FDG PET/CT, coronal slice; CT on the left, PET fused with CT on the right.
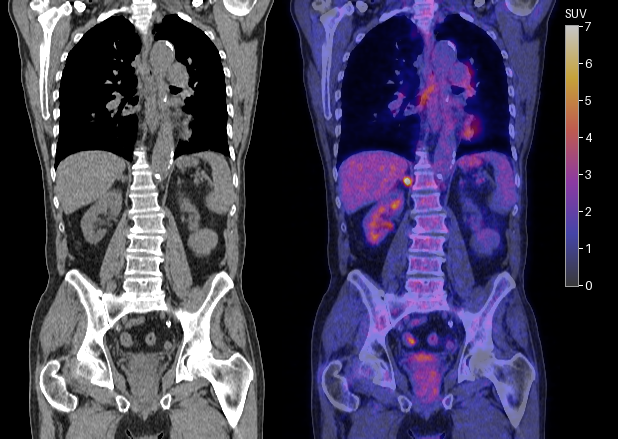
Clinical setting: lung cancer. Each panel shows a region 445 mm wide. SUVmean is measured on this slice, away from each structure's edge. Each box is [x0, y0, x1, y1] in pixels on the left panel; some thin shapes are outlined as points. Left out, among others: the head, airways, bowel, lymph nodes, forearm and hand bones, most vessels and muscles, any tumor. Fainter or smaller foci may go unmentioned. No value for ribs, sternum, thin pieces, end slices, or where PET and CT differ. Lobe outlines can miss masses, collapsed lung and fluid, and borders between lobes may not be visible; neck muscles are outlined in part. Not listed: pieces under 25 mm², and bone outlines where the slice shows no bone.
The plane lies in the middle of the trunk.
On this slice:
Left adrenal gland: [177, 178, 179, 183]
Right adrenal gland: [116, 174, 126, 181]; no mean, as the focus overlaps it
Left kidney: [177, 195, 199, 230]
Right kidney: [80, 189, 121, 243]; SUVmean 2.8
Liver: [57, 152, 124, 213]; SUVmean 2.6
Left lower lobe: [174, 105, 228, 158]; SUVmean 0.7
Right lower lobe: [55, 92, 136, 166] and [115, 81, 135, 95] and [128, 98, 137, 106]; SUVmean 0.6
Left upper lobe: [154, 15, 225, 110]; SUVmean 0.6
Right upper lobe: [59, 17, 139, 100]; SUVmean 0.5
Pancreas: [194, 178, 199, 183]
Spleen: [197, 152, 232, 213] and [177, 158, 184, 172]; SUVmean 1.9
Stomach: [183, 158, 197, 166]
Aorta: [151, 111, 173, 177] and [149, 43, 174, 100]; SUVmean 1.8
Portal and splenic vein: [201, 171, 206, 175]
Pulmonary artery: [168, 64, 186, 85]; SUVmean 2.0
Left gluteus medius: [224, 291, 243, 346]; SUVmean 1.0
Right gluteus medius: [40, 281, 76, 363]; SUVmean 1.1
Left gluteus minimus: [208, 304, 226, 352]; SUVmean 1.2
Right gluteus minimus: [66, 313, 86, 357]; SUVmean 1.4
Left iliopsoas: [165, 214, 209, 310]; SUVmean 1.1
Right psoas: [101, 214, 127, 284]; SUVmean 1.0
Left ilium and acetabulum: outline 221,270 232,281 232,286 216,300 209,311 207,337 211,348 207,354 194,355 190,358 187,364 193,375 190,380 176,382 177,360 184,340 184,332 179,320 180,313 183,310 194,311 200,307 205,296 210,292 210,285 215,274; SUVmean 1.5
Left inferior pubic (ischiopubic) ramus and ischium: [160, 394, 170, 408]; SUVmean 1.7
Right ilium and acetabulum: [66, 268, 113, 391]; SUVmean 1.4
Right inferior pubic (ischiopubic) ramus and ischium: [115, 396, 129, 412]; SUVmean 1.1
Sacrum: [101, 293, 169, 325] and [171, 308, 178, 316]; SUVmean 2.0
Left clavicle: [193, 0, 201, 7]
Right clavicle: [74, 0, 84, 12]
Left femur: [187, 351, 252, 427]; SUVmean 0.8
Right femur: [39, 360, 76, 410] and [75, 360, 94, 376]; SUVmean 0.8
Left humerus: [223, 0, 255, 16]; SUVmean 0.5
Right humerus: [30, 0, 49, 14]; SUVmean 0.4
Right scapula: outline 65,2 70,4 71,10 67,16 60,16 51,30 46,77 48,117 45,119 41,113 39,83 40,45 43,40 43,30 38,22 38,17 51,6 59,8; SUVmean 1.2
Vertebrae (parts of 11 levels): [132, 0, 150, 3] and [132, 6, 151, 18] and [135, 19, 150, 33] and [136, 148, 143, 149] and [132, 152, 147, 168] and [130, 171, 154, 188] and [129, 193, 159, 211] and [130, 214, 164, 232] and [126, 235, 162, 254] and [124, 255, 162, 275] and [122, 278, 162, 294]; SUVmean 2.3
Right ribs: [98, 9, 117, 20] and [73, 34, 82, 40] and [61, 53, 67, 61] and [57, 71, 61, 80] and [54, 90, 58, 100] and [54, 109, 58, 119] and [54, 126, 58, 136] and [52, 143, 56, 157] and [51, 167, 54, 179] and [54, 197, 58, 205] and [59, 221, 63, 230]
Left ribs: [177, 13, 190, 22] and [205, 32, 213, 38] and [219, 51, 225, 57] and [224, 68, 229, 76] and [226, 86, 231, 97] and [226, 105, 232, 115] and [226, 124, 231, 138] and [229, 146, 234, 160] and [233, 173, 237, 185] and [230, 204, 235, 213]
On PET there is increased uptake at [90, 235, 95, 239], [104, 223, 108, 226] and [109, 201, 116, 207], in or next to the right kidney (brightest of these: peak SUV 5.4 in this picture).
There is a focus of increased uptake at the edge of the right adrenal gland (peak above SUV 7, the top of the scale), at [121, 176, 128, 185]. Focal uptake in the chest, near the midline, at [137, 84, 151, 100]: peak SUV 4.5 in this picture.
There is increased uptake at [137, 356, 141, 357] and [143, 356, 146, 357] (highest among them: peak SUV 4.2 in this picture).